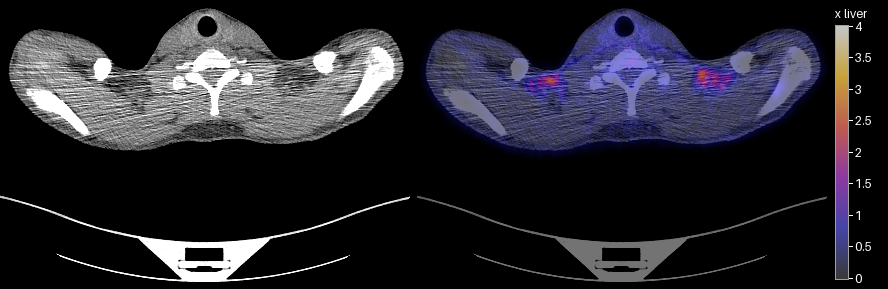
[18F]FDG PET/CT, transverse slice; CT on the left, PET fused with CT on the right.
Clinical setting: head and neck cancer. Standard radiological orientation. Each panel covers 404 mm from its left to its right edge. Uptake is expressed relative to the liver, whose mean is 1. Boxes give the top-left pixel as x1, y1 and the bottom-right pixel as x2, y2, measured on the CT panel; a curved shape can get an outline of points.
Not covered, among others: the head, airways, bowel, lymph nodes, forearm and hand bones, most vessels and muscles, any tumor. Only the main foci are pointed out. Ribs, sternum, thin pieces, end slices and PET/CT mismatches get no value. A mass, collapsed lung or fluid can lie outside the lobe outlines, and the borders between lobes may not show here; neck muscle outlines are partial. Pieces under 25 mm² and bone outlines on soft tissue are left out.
The slice passes through the lower neck.
| Structure | Location | Uptake |
|---|---|---|
| left thyroid lobe | x1=222 y1=30 x2=231 y2=41 | - |
| right thyroid lobe | x1=184 y1=33 x2=194 y2=45 | - |
| left deep back muscles (part) | x1=222 y1=89 x2=246 y2=117 | mean uptake 0.4 times the liver's |
| right deep back muscles (part) | x1=179 y1=89 x2=206 y2=117 | mean uptake 0.4 times the liver's |
| left clavicle | x1=313 y1=52 x2=338 y2=73 | mean uptake 0.2 times the liver's |
| right clavicle | x1=91 y1=58 x2=110 y2=80 | mean uptake 0.2 times the liver's |
| right humerus | x1=34 y1=54 x2=54 y2=73 | - |
| left scapula | outline 376,47 388,55 392,77 363,104 341,115 362,84 362,61 | mean uptake 0.3 times the liver's |
| right scapula | outline 54,67 60,72 50,88 84,125 87,134 54,111 39,107 30,94 34,73 45,74 | mean uptake 0.2 times the liver's |
| vertebrae (parts of two levels) | outline 209,50 214,50 227,59 235,57 240,61 245,60 238,63 233,59 228,66 215,66 195,71 214,89 218,80 227,72 236,69 238,73 220,89 216,99 218,111 215,114 211,112 213,105 208,89 187,78 189,73 195,72 193,66 191,64 184,69 177,68 186,62 193,62 and x1=242 y1=73 x2=252 y2=83 and x1=173 y1=76 x2=184 y2=88 | mean uptake 0.9 times the liver's |
There is a focus of increased uptake in the lower neck, far left of the midline (peak uptake 2.7 times the liver's mean), at x1=280 y1=69 x2=303 y2=86. A focus of increased uptake lies in the lower neck, far right of the midline, at x1=121 y1=74 x2=141 y2=85; peak uptake 2.6 times the liver's mean.